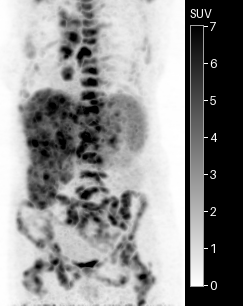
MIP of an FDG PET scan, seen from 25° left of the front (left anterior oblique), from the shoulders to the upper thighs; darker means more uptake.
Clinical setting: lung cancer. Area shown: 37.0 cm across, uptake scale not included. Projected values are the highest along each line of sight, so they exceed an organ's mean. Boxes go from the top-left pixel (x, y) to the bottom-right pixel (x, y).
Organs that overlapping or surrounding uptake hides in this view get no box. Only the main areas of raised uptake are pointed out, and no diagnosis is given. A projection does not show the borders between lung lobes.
From top to bottom:
Spleen: (105, 93) to (148, 153); around SUV 3.0 as projected
Right kidney: (40, 131) to (78, 191); SUV up to 6.5 here
A focus of increased uptake lies in the chest, near the midline, at (75, 46) to (92, 66); peak above the display maximum of SUV 7. A focus of increased uptake lies over the spine, at (81, 66) to (99, 75); peak above the display maximum of SUV 7. Focal uptake over the spine, at (78, 186) to (99, 200): peak above the display maximum of SUV 7. There is a focus of increased uptake over the spine (peak above the display maximum of SUV 7), at (80, 77) to (99, 87). Increased uptake in the lower chest or upper abdomen covers (25, 94) to (89, 169) (peak above the display maximum of SUV 7). There is a focus of increased uptake over the spine (peak above the display maximum of SUV 7), at (82, 105) to (101, 114).
There is also increased uptake at (28, 182) to (53, 209), (86, 125) to (104, 141), (84, 114) to (101, 124), (42, 171) to (50, 184), (106, 134) to (116, 146) and (57, 171) to (67, 182) on this projection (brightest of these: peak above the display maximum of SUV 7).